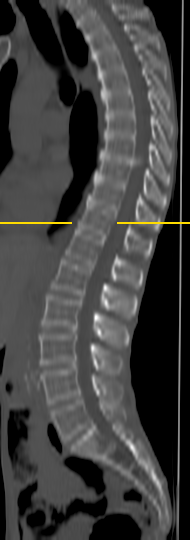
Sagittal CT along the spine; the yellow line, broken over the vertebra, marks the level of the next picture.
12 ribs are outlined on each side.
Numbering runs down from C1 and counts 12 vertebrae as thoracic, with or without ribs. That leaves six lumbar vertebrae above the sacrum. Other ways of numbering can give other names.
Level: T12.
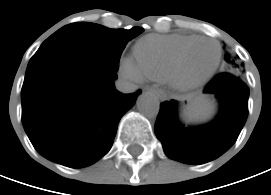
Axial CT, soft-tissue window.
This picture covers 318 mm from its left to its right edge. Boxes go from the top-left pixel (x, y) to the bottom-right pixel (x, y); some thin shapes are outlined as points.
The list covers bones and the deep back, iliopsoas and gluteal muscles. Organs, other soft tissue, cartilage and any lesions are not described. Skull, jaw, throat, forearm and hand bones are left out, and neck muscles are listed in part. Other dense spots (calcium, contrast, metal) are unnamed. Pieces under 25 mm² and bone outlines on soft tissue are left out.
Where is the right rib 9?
At (17, 105) to (20, 121).
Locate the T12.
At (115, 113) to (156, 167).
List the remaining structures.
Right paraspinal muscles: (88, 162) to (129, 181)
Right rib 12: (106, 144) to (116, 157)
Left rib 8: (247, 72) to (254, 86)
Part of T11: (128, 160) to (146, 182)
Left rib 12: (157, 143) to (162, 155)
Right rib 8: (17, 77) to (23, 93)
Left rib 9: (248, 99) to (252, 113)
Right rib 10: (25, 136) to (34, 154)
Right rib 11: (57, 165) to (77, 173)
Left rib 10: (236, 129) to (245, 146)
Right rib 7: (26, 43) to (38, 58)
Left rib 11: (190, 163) to (211, 171)
Left paraspinal muscles: (140, 163) to (185, 183)
Left rib 7: (236, 46) to (248, 60)